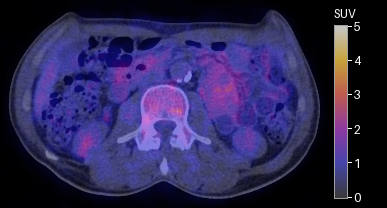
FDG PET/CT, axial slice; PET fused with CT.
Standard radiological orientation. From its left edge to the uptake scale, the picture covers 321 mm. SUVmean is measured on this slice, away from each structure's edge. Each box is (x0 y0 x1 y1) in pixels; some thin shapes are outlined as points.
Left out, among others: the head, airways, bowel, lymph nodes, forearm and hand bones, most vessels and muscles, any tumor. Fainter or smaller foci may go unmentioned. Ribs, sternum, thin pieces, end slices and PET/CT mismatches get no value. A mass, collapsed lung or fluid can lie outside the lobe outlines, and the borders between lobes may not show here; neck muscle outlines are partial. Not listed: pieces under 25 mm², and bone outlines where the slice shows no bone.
The slice passes through the abdomen.
| Structure | Location | Uptake |
|---|---|---|
| gallbladder | (60 51 71 68) | - |
| left kidney | (232 128 265 156) | - |
| right kidney | (74 123 107 151) | SUVmean 1.4 |
| liver | (34 57 58 111) | SUVmean 1.3 |
| aorta | (169 60 191 81) | SUVmean 1.0 |
| inferior vena cava | (137 71 164 84) | - |
| left deep back muscles | (172 145 233 188) | SUVmean 0.6 |
| right deep back muscles | (92 145 158 185) | SUVmean 0.7 |
| left psoas | (191 92 213 133) | SUVmean 0.7 |
| right psoas | (117 95 138 130) | SUVmean 1.0 |
| vertebrae (parts of two levels) | (117 85 210 148) and (146 137 159 148) and (171 137 182 147) and (162 160 167 171) | SUVmean 1.7 |
| right rib | (46 151 54 158) | - |